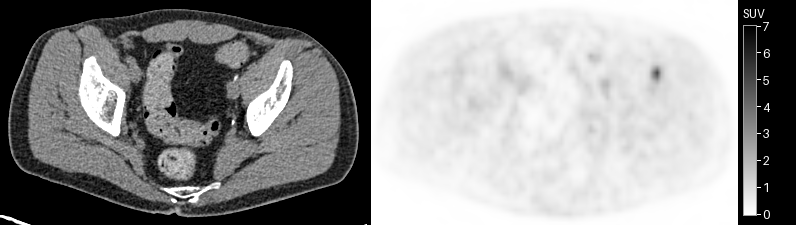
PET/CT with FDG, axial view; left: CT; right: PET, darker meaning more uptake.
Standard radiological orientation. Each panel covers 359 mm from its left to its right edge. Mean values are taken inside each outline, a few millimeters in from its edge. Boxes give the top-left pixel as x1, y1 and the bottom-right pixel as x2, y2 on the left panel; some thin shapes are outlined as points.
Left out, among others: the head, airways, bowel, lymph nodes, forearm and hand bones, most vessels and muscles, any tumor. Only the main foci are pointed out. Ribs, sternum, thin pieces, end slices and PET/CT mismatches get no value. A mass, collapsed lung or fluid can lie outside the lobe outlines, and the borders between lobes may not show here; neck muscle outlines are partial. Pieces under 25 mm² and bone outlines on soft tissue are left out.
The slice passes through the pelvis.
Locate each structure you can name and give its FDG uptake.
Left external iliac artery: x1=234 y1=73 x2=239 y2=80. Right external iliac artery at x1=126 y1=56 x2=136 y2=65. Left external iliac vein at x1=226 y1=79 x2=239 y2=98. The right external iliac vein is at x1=129 y1=64 x2=140 y2=81. The left gluteus maximus is at x1=221 y1=141 x2=333 y2=197, mean SUV 0.5. Right gluteus maximus, outline 30,110 34,110 50,129 119,158 156,190 157,197 143,197 89,172 63,168 44,160 30,143, mean SUV 0.5. The left gluteus medius is at x1=264 y1=59 x2=336 y2=149, mean SUV 0.7. The right gluteus medius is at x1=30 y1=44 x2=66 y2=128, mean SUV 0.6. Left gluteus minimus, x1=275 y1=59 x2=311 y2=126, mean SUV 0.8. The right gluteus minimus is at x1=60 y1=53 x2=91 y2=125, mean SUV 0.7. The left iliopsoas muscle is at x1=240 y1=42 x2=293 y2=98, mean SUV 0.7. The right iliopsoas muscle is at x1=86 y1=34 x2=128 y2=85, mean SUV 0.7. Left iliac bone, x1=247 y1=60 x2=292 y2=136, mean SUV 1.1. Right iliac bone and acetabulum x1=79 y1=57 x2=125 y2=136: mean SUV 0.9. Sacrum: outline 215,183 220,184 218,188 207,189 199,194 194,202 188,200 191,200 191,197 173,196 164,189 173,187 204,189.